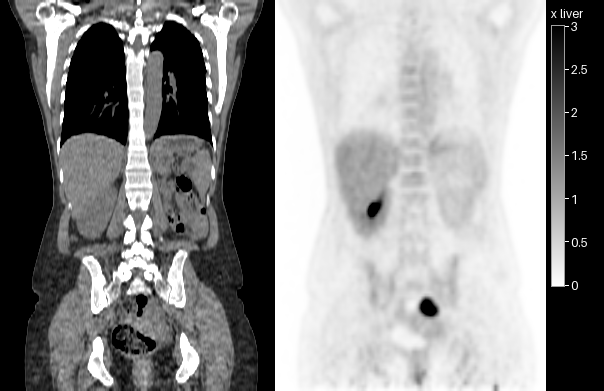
FDG PET/CT, coronal slice; left: CT; right: PET, darker meaning more uptake.
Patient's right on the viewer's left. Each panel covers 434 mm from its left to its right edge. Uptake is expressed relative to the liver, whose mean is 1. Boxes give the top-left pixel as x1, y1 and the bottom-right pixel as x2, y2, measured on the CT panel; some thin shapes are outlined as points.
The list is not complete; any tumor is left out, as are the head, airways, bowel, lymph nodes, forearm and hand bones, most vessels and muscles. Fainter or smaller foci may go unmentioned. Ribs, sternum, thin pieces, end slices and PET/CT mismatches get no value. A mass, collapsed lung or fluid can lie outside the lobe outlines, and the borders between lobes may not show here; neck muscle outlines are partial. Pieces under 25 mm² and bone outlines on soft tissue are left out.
The plane lies in the back part of the trunk.
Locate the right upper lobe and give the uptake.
At x1=68 y1=22 x2=124 y2=77; mean uptake 0.2 times the liver's.
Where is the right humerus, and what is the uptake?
At x1=37 y1=3 x2=54 y2=24; mean uptake 0.2 times the liver's.
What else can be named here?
Right clavicle: x1=59 y1=3 x2=80 y2=15
Left lower lobe: x1=155 y1=66 x2=211 y2=140; mean uptake 0.3 times the liver's
Liver: x1=61 y1=135 x2=123 y2=218; mean uptake on this slice 1.1 times the whole liver's mean
Right kidney: x1=77 y1=188 x2=116 y2=237; mean uptake 1.9 times the liver's
Pulmonary artery: x1=171 y1=75 x2=175 y2=83
Left scapula: outline 202,13 207,13 208,16 218,16 223,25 229,25 225,38 225,93 219,112 215,112 219,96 217,41 213,31 206,24 201,24 and x1=223 y1=0 x2=226 y2=2; mean uptake 0.5 times the liver's
Right ilium: x1=82 y1=256 x2=106 y2=312; mean uptake 0.8 times the liver's
Right scapula: outline 56,13 61,13 62,16 64,13 72,13 74,21 73,24 65,27 59,34 50,84 49,105 47,96 48,50 45,25 51,24 and x1=46 y1=0 x2=54 y2=5; mean uptake 0.4 times the liver's
Left humerus: x1=219 y1=0 x2=237 y2=24; mean uptake 0.1 times the liver's
Right lower lobe: x1=61 y1=63 x2=127 y2=143; mean uptake 0.3 times the liver's
Vertebrae (parts of 18 levels): x1=136 y1=0 x2=140 y2=5 and x1=136 y1=9 x2=140 y2=18 and x1=156 y1=13 x2=157 y2=18 and x1=134 y1=19 x2=143 y2=27 and x1=119 y1=22 x2=128 y2=30 and x1=130 y1=25 x2=154 y2=37 and x1=127 y1=34 x2=134 y2=43 and x1=142 y1=34 x2=147 y2=43 and x1=127 y1=50 x2=143 y2=65 and x1=127 y1=63 x2=142 y2=77 and x1=127 y1=78 x2=142 y2=90 and x1=127 y1=91 x2=143 y2=105 and x1=129 y1=106 x2=143 y2=121 and x1=130 y1=122 x2=143 y2=137 and x1=129 y1=135 x2=145 y2=149 and x1=126 y1=153 x2=148 y2=168 and x1=125 y1=172 x2=151 y2=187 and x1=127 y1=191 x2=151 y2=209 and x1=124 y1=216 x2=134 y2=240 and x1=142 y1=216 x2=151 y2=227 and x1=141 y1=231 x2=145 y2=240 and x1=124 y1=231 x2=128 y2=243 and x1=146 y1=231 x2=153 y2=246 and x1=125 y1=241 x2=149 y2=259 and x1=123 y1=260 x2=153 y2=271; mean uptake 0.8 times the liver's
Left ribs: x1=167 y1=16 x2=185 y2=24 and x1=155 y1=25 x2=161 y2=30 and x1=195 y1=34 x2=202 y2=43 and x1=149 y1=38 x2=153 y2=40 and x1=145 y1=47 x2=148 y2=55 and x1=203 y1=50 x2=208 y2=58 and x1=206 y1=63 x2=209 y2=74 and x1=207 y1=78 x2=211 y2=87 and x1=207 y1=94 x2=211 y2=102 and x1=208 y1=113 x2=211 y2=124 and x1=212 y1=138 x2=215 y2=149 and x1=212 y1=166 x2=214 y2=177 and x1=207 y1=194 x2=208 y2=202
Left upper lobe: x1=151 y1=22 x2=206 y2=80; mean uptake 0.2 times the liver's
Spleen: x1=181 y1=150 x2=211 y2=196; mean uptake 0.7 times the liver's
Right psoas: x1=109 y1=185 x2=124 y2=234; mean uptake 0.4 times the liver's
Left deep back muscles: x1=142 y1=0 x2=157 y2=24; mean uptake 0.3 times the liver's
Left gluteus medius: x1=184 y1=263 x2=200 y2=299; mean uptake 0.2 times the liver's
Aorta: x1=144 y1=50 x2=163 y2=137; mean uptake 0.7 times the liver's
Right hip bone: x1=88 y1=338 x2=112 y2=387; mean uptake 0.6 times the liver's
Pancreas: x1=159 y1=163 x2=170 y2=174
Right ribs: x1=109 y1=19 x2=119 y2=27 and x1=77 y1=25 x2=87 y2=37 and x1=120 y1=34 x2=124 y2=40 and x1=69 y1=44 x2=75 y2=52 and x1=124 y1=44 x2=127 y2=52 and x1=64 y1=59 x2=69 y2=68 and x1=62 y1=75 x2=66 y2=87 and x1=61 y1=91 x2=63 y2=102 and x1=60 y1=113 x2=63 y2=124 and x1=57 y1=138 x2=59 y2=152 and x1=60 y1=169 x2=62 y2=180 and x1=69 y1=203 x2=71 y2=209
Left ilium: x1=168 y1=250 x2=187 y2=306; mean uptake 0.8 times the liver's
Sacrum: x1=104 y1=269 x2=130 y2=302 and outline 154,269 157,269 162,281 169,285 170,290 167,294 167,302 157,293 153,278 148,281 148,278 145,277 144,272 148,272 154,278 and x1=127 y1=278 x2=150 y2=293; mean uptake 0.7 times the liver's
Stomach: x1=153 y1=135 x2=201 y2=155; mean uptake 0.7 times the liver's
Left clavicle: x1=193 y1=6 x2=204 y2=15
Left hip bone: x1=176 y1=332 x2=198 y2=381; mean uptake 0.6 times the liver's
Left gluteus maximus: x1=196 y1=288 x2=231 y2=390; mean uptake 0.3 times the liver's
Left psoas: x1=152 y1=185 x2=166 y2=230; mean uptake 0.3 times the liver's
Right gluteus medius: x1=76 y1=266 x2=91 y2=315; mean uptake 0.4 times the liver's
Right gluteus maximus: x1=50 y1=291 x2=81 y2=390; mean uptake 0.3 times the liver's
Right deep back muscles: x1=119 y1=0 x2=134 y2=24 and x1=108 y1=256 x2=118 y2=265; mean uptake 0.4 times the liver's
On PET there is increased uptake at x1=92 y1=200 x2=107 y2=218, in or next to the right kidney (peak above 3 times the liver's mean, the top of the scale).
Further areas of uptake in the abdomen or pelvis: x1=144 y1=297 x2=162 y2=315; peak above 3 times the liver's mean, the top of the scale.